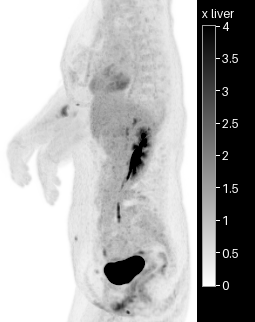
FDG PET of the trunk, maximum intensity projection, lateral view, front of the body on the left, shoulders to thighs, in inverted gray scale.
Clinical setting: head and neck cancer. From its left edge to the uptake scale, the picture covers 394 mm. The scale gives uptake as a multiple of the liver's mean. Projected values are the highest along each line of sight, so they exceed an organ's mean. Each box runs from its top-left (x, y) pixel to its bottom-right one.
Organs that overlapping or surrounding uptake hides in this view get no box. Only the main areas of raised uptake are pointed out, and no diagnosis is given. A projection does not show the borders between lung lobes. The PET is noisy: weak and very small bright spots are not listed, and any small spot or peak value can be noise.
The heart is at (87, 53) to (138, 107), peak uptake 2.5 times the liver's mean. The liver is at (84, 95) to (159, 180), projected value about 1.4 x the liver's mean. Urinary bladder, (103, 254) to (145, 286), peak over 4 x liver, where the scale ends. Kidney region (110, 125) to (155, 201): peak over 4 x liver, where the scale ends.
Focal uptake at the level of the region below the hip bones, at (112, 294) to (136, 311): peak uptake 3.3 times the liver's mean.